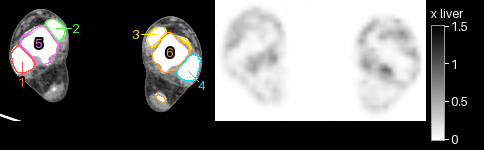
PET/CT with FDG, transverse slice; CT on the left, PET in inverted gray scale on the right.
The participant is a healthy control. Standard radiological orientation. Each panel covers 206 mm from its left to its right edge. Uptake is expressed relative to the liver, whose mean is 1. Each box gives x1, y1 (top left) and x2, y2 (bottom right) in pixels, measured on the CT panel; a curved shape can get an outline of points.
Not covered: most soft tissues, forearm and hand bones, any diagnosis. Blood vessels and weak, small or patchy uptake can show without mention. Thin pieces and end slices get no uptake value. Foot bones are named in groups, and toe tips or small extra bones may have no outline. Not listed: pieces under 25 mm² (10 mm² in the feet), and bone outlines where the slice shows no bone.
The slice passes through the ankles or feet.
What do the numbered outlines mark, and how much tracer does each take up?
1: right fibula, mean uptake 0.1 times the liver's
2: right tibia, mean uptake 0.1 times the liver's
3: left tibia
4: left fibula, mean uptake 0.1 times the liver's
5: right tarsal bones, mean uptake 0.1 times the liver's
6: left tarsal bones, mean uptake 0.1 times the liver's